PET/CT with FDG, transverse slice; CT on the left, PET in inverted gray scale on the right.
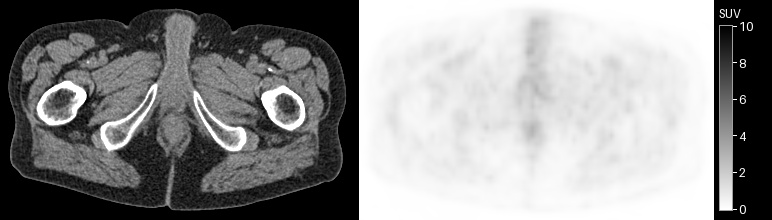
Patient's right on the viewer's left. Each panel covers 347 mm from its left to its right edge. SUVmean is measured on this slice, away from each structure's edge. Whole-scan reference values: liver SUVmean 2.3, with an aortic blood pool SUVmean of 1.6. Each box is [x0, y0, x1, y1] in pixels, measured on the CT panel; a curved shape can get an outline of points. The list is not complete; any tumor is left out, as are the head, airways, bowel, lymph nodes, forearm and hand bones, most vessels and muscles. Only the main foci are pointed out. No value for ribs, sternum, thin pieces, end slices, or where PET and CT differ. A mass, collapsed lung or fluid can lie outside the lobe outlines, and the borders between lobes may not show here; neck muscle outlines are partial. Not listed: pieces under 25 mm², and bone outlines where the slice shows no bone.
Pelvic level.
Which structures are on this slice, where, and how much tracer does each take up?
[{"structure": "left gluteus maximus", "location": "[205, 140, 314, 191]", "uptake": "mean SUV 0.7"}, {"structure": "right gluteus maximus", "location": "[33, 132, 137, 185]", "uptake": "mean SUV 0.7"}, {"structure": "left iliopsoas muscle", "location": "[265, 78, 277, 86]"}, {"structure": "right iliopsoas muscle", "location": "[70, 70, 87, 82]"}, {"structure": "left ischiopubic ramus and ischium", "location": "outline 193,90 216,120 244,130 246,139 240,150 227,150 211,136 194,105", "uptake": "mean SUV 0.8"}, {"structure": "right ischiopubic ramus and ischium", "location": "outline 153,84 157,84 155,97 129,140 123,146 108,150 101,137 101,127 132,114", "uptake": "mean SUV 0.9"}, {"structure": "left femur", "location": "[260, 85, 304, 129]", "uptake": "mean SUV 0.7"}, {"structure": "right femur", "location": "[37, 81, 86, 124]", "uptake": "mean SUV 0.6"}]